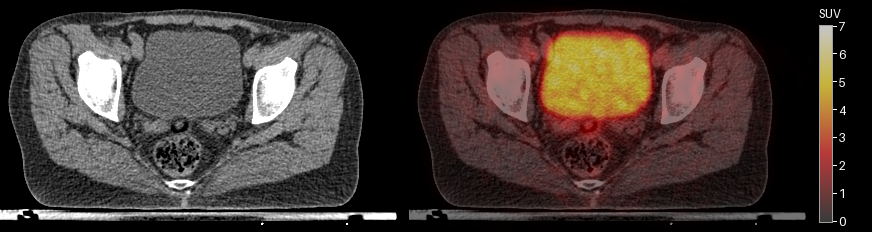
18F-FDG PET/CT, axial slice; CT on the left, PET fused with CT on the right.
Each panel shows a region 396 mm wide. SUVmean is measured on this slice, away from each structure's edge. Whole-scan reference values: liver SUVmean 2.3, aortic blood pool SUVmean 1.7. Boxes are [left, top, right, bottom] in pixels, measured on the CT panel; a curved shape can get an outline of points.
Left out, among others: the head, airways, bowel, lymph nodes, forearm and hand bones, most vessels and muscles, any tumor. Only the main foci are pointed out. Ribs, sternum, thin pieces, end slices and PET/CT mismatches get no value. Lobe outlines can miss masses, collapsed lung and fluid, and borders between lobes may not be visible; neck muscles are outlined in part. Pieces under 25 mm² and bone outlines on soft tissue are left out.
Pelvic level.
Outlined structures:
Bladder: [135, 31, 239, 84] and [156, 91, 236, 107]; SUV up to 5.8 here
Left external iliac or femoral artery: [249, 45, 258, 55]
Right external iliac or femoral artery: [113, 37, 123, 49]
Left external iliac or femoral vein: [244, 51, 254, 66]
Right external iliac or femoral vein: [119, 45, 131, 60]
Left gluteus maximus: outline 335,107 337,126 325,160 238,189 215,192 207,187 216,170 230,159 255,148 294,141; mean SUV 0.5
Right gluteus maximus: outline 35,99 70,130 126,151 154,176 154,189 144,192 118,186 56,160 45,146 33,118; mean SUV 0.5
Left gluteus medius: [286, 53, 340, 129]; mean SUV 0.7
Right gluteus medius: [32, 42, 71, 116]; mean SUV 0.7
Left gluteus minimus: outline 310,53 317,54 314,81 295,115 281,124 281,116 289,107 303,73 304,59; mean SUV 0.8
Right gluteus minimus: outline 56,42 63,44 66,50 69,72 86,109 70,98 56,75 53,66; mean SUV 0.8
Left iliopsoas muscle: [255, 34, 306, 64]; mean SUV 0.8
Right iliopsoas muscle: [70, 27, 118, 58]; mean SUV 0.8
Left iliac bone and acetabulum: [252, 57, 295, 123]; mean SUV 0.9
Right iliac bone and acetabulum: [78, 51, 121, 121]; mean SUV 0.8
Coccyx or lowest sacrum: [167, 181, 194, 189]
On PET there is increased uptake at [135, 37, 239, 114], in or next to the bladder (SUV up to 5.8 here).